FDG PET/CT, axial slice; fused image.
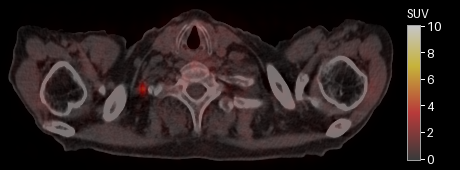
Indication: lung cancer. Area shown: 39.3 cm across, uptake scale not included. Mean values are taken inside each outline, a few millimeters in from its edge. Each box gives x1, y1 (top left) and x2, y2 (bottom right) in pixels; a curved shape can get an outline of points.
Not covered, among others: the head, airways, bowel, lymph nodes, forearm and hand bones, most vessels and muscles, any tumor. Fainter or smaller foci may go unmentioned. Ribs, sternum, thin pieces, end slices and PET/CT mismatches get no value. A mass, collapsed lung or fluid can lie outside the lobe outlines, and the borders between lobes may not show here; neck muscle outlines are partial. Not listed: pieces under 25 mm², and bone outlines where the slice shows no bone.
The slice passes through the thoracic inlet.
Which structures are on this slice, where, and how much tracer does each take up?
[{"structure": "left thyroid lobe", "location": "x1=213 y1=39 x2=217 y2=48"}, {"structure": "right thyroid lobe", "location": "x1=169 y1=42 x2=174 y2=52"}, {"structure": "left deep back muscles", "location": "x1=204 y1=107 x2=229 y2=133", "uptake": "SUVmean 0.4"}, {"structure": "right deep back muscles", "location": "x1=161 y1=103 x2=188 y2=131", "uptake": "SUVmean 0.5"}, {"structure": "left clavicle", "location": "x1=267 y1=64 x2=297 y2=109", "uptake": "SUVmean 0.3"}, {"structure": "right clavicle", "location": "x1=97 y1=85 x2=125 y2=121", "uptake": "SUVmean 0.3"}, {"structure": "left humerus", "location": "x1=317 y1=55 x2=366 y2=110", "uptake": "SUVmean 0.2"}, {"structure": "right humerus", "location": "x1=40 y1=61 x2=86 y2=116", "uptake": "SUVmean 0.2"}, {"structure": "left scapula", "location": "x1=293 y1=76 x2=324 y2=107 and x1=327 y1=118 x2=351 y2=137", "uptake": "SUVmean 0.5"}, {"structure": "right scapula", "location": "x1=44 y1=119 x2=73 y2=136 and x1=100 y1=87 x2=104 y2=93", "uptake": "SUVmean 0.2"}, {"structure": "vertebrae (parts of three levels)", "location": "x1=180 y1=61 x2=208 y2=74 and outline 206,74 211,74 225,89 206,104 200,115 200,131 195,133 189,107 176,96 158,97 155,92 160,84 169,86 181,77 200,78 and x1=220 y1=98 x2=232 y2=111", "uptake": "SUVmean 0.7"}, {"structure": "right rib", "location": "x1=149 y1=85 x2=161 y2=93"}, {"structure": "left ribs", "location": "x1=230 y1=76 x2=252 y2=86 and x1=232 y1=98 x2=260 y2=106"}]